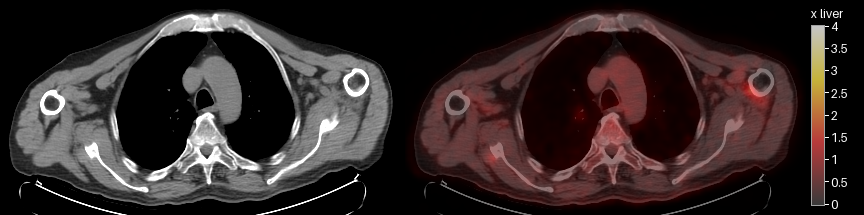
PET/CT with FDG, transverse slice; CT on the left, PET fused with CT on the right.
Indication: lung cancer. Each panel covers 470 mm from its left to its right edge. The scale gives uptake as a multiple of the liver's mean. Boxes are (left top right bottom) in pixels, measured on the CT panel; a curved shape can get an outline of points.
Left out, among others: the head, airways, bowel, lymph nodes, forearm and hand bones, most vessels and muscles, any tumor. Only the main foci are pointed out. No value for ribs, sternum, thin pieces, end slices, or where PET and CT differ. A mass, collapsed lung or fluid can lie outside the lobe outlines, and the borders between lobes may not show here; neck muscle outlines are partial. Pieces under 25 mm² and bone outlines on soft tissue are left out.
Chest.
The left lower lobe is at (231 139 265 159). The left upper lobe is at (214 33 292 155), mean uptake 0.2 times the liver's. Right upper lobe, (118 33 205 168), mean uptake 0.2 times the liver's. The aorta is at (204 56 241 122), mean uptake 0.7 times the liver's. Left deep back muscles (213 166 235 181): mean uptake 0.3 times the liver's. The right deep back muscles are at (177 167 203 184), mean uptake 0.3 times the liver's. The left humerus is at (344 68 368 96), mean uptake 0.2 times the liver's. Right humerus (41 90 64 114): mean uptake 0.2 times the liver's. The left scapula is at outline 333,115 336,115 336,124 322,134 316,149 302,162 269,183 268,180 284,167 302,159 314,148 323,120 330,119. Right scapula at outline 93,142 97,147 99,157 105,165 126,183 135,187 145,187 147,190 143,191 122,183 96,158 91,157 86,150 86,146. Sternum at (190 14 221 31). Vertebrae (parts of two levels), (191 115 222 145) and (179 146 235 172) and (202 161 214 183), mean uptake 0.9 times the liver's. Right ribs at (141 42 154 53) and (112 113 118 139) and (182 140 191 155) and (124 158 136 172) and (148 164 172 180). The left ribs are at outline 254,33 277,55 287,77 289,88 274,58 253,37 and (291 118 298 138) and outline 222,142 243,160 254,163 256,168 246,168 240,163 236,163 222,148 and (270 153 283 164).
There is a focus of increased uptake in the left arm or shoulder (peak uptake 1.7 times the liver's mean), at (341 87 348 95).